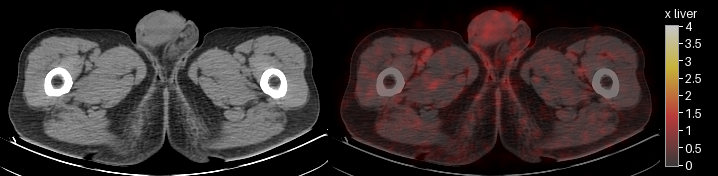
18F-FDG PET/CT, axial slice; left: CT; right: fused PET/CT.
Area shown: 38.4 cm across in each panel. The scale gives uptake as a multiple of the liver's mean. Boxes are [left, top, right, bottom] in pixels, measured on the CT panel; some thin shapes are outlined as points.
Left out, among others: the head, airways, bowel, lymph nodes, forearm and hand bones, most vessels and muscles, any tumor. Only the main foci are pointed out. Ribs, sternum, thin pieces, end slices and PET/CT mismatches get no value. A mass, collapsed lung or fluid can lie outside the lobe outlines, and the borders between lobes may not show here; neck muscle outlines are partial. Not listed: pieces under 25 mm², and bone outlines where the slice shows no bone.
Upper thighs.
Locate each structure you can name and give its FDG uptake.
The left gluteus maximus is at [223, 104, 281, 143], about 0.3 x liver. Right gluteus maximus [48, 107, 108, 142]: about 0.3 x liver. The left femur is at [260, 68, 286, 98], about 0.1 x liver. Right femur, [44, 67, 72, 96], about 0.2 x liver.